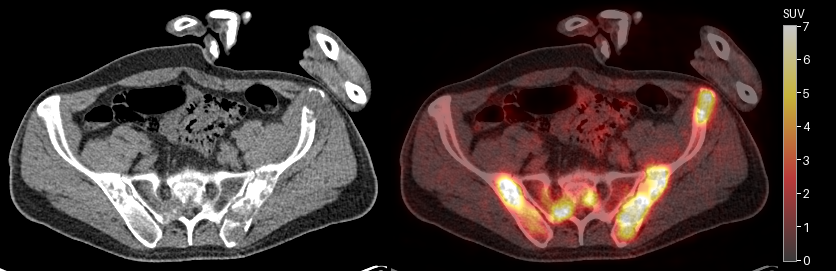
18F-FDG PET/CT, axial slice; left: CT; right: fused PET/CT.
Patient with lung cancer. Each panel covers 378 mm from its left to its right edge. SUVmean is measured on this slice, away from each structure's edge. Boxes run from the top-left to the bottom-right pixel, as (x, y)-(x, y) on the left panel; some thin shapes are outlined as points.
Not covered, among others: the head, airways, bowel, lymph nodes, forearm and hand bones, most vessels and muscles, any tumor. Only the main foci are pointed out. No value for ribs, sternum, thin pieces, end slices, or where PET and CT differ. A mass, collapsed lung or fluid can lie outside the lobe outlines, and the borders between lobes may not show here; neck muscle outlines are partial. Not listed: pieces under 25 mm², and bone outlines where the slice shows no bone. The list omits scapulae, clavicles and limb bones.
Pelvis.
Structures:
Left iliac artery: (232, 130)-(236, 136)
Right iliac artery: (138, 133)-(146, 141)
Left iliac vein: (221, 145)-(237, 161); mean SUV 1.4
Right iliac vein: (140, 142)-(151, 155)
Left paraspinal muscles: (195, 224)-(217, 244); mean SUV 0.7
Right paraspinal muscles: (163, 224)-(183, 246); mean SUV 0.9
Left gluteus maximus: outline (321, 193) (333, 194) (333, 200) (287, 220) (262, 237) (252, 238) (261, 222); mean SUV 0.6
Right gluteus maximus: outline (55, 196) (65, 197) (122, 225) (133, 243) (123, 243) (94, 224) (53, 206) (50, 197); mean SUV 0.7
Left gluteus medius: outline (334, 117) (339, 119) (345, 131) (353, 164) (350, 176) (339, 183) (323, 184) (298, 193) (270, 215) (260, 215) (263, 205) (279, 193) (297, 171) (323, 152); mean SUV 0.7
Right gluteus medius: outline (29, 136) (39, 142) (53, 164) (105, 196) (113, 205) (114, 213) (97, 212) (74, 196) (44, 192) (27, 183) (21, 170) (21, 151) (24, 139); mean SUV 0.7
Left gluteus minimus: outline (318, 104) (325, 105) (330, 113) (325, 141) (310, 161) (287, 175) (287, 171) (311, 147) (315, 133) (314, 111); mean SUV 1.1
Right gluteus minimus: outline (37, 122) (43, 125) (52, 147) (69, 167) (55, 163) (47, 155) (38, 135)
Left iliopsoas muscle: (235, 94)-(306, 164); mean SUV 0.8
Right iliopsoas muscle: (64, 121)-(139, 170); mean SUV 0.8
Left pelvic bone: outline (309, 88) (323, 93) (313, 108) (314, 132) (310, 147) (277, 176) (271, 192) (254, 211) (245, 232) (236, 244) (227, 246) (220, 235) (221, 227) (224, 219) (230, 217) (232, 205) (246, 195) (247, 185) (254, 178) (252, 173) (263, 165) (279, 161) (297, 144); mean SUV 1.7 outside the foci
Right pelvic bone: outline (50, 96) (59, 96) (60, 121) (71, 152) (86, 167) (123, 177) (125, 189) (160, 230) (159, 240) (154, 246) (146, 246) (138, 240) (100, 185) (55, 149) (46, 122) (38, 113) (38, 105); mean SUV 1.9 outside the focus
Sacrum: (124, 170)-(253, 237); mean SUV 2.2 outside the focus
There is a focus of increased uptake in the right pelvic bone (peak above the display maximum of SUV 7), at (106, 176)-(145, 217). Increased uptake in the left pelvic bone covers (226, 166)-(277, 238) (peak above the display maximum of SUV 7). A focus of increased uptake lies in the sacrum, at (160, 199)-(183, 220); peak above the display maximum of SUV 7. Focal uptake at the edge of the left pelvic bone, at (304, 91)-(322, 123): peak above the display maximum of SUV 7.